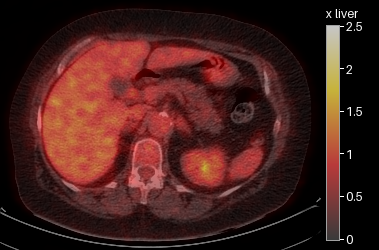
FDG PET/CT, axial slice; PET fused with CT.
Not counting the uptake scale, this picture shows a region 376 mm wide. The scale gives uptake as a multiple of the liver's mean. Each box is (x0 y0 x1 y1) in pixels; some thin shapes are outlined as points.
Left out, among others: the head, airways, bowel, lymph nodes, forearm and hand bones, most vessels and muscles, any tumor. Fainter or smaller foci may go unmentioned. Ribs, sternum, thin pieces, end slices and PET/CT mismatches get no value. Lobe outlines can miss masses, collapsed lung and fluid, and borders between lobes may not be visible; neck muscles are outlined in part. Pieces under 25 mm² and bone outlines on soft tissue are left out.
Abdominal level.
The left adrenal gland is at (177 118 190 132). Right adrenal gland at (122 121 136 132). Gallbladder: (111 74 130 92). The left kidney is at (181 146 226 186), mean uptake 1.1 times the liver's. Liver, (42 41 149 183) and (147 46 213 69), here 1.0 times the whole liver's mean. Pancreas, outline 174,78 185,78 196,86 203,86 205,95 212,101 212,108 221,119 219,123 223,127 219,132 197,129 195,121 190,117 188,100 183,92 174,87 158,85 161,80, mean uptake 0.5 times the liver's. The spleen is at (229 148 262 179), mean uptake 0.8 times the liver's. The stomach is at (200 55 239 86), mean uptake 0.7 times the liver's. Aorta (147 112 172 136): mean uptake 0.8 times the liver's. Inferior vena cava (127 104 146 119): mean uptake 1.0 times the liver's. Portal and splenic vein, (140 86 183 104), mean uptake 0.8 times the liver's. The left deep back muscles are at (150 188 204 219), mean uptake 0.3 times the liver's. The right deep back muscles are at (84 187 137 213), mean uptake 0.3 times the liver's. Vertebrae (parts of two levels), (128 139 164 188) and outline 137,180 145,186 154,181 157,185 147,192 145,203 140,201 140,188 133,185, mean uptake 0.8 times the liver's. Right ribs: (58 65 61 72) and (37 106 40 129) and (62 180 78 190) and (106 183 115 187). Left ribs at (274 119 279 132) and (220 185 240 196) and (176 186 192 192).